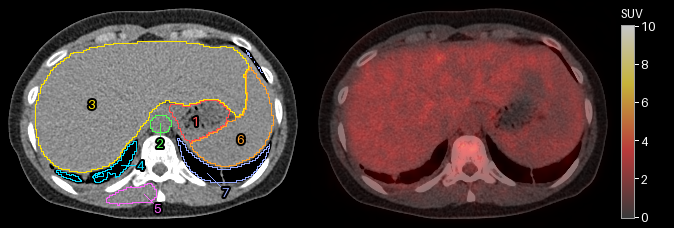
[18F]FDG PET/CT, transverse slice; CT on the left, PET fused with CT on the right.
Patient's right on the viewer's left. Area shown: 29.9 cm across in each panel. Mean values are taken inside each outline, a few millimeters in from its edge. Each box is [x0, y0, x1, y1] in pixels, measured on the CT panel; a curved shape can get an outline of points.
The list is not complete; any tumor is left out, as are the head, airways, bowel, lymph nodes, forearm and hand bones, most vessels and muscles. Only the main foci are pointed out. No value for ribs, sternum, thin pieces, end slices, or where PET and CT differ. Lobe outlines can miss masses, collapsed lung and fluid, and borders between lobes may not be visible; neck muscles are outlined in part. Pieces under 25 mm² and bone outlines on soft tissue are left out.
Lower chest and upper abdomen.
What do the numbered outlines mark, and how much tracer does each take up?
1: stomach, SUVmean about 1.1
2: aorta, SUVmean about 1.7
3: liver, SUVmean about 2.3
4: right lower lobe
5: right deep back muscles, SUVmean about 0.7
6: spleen, SUVmean about 1.7
7: left lower lobe, SUVmean about 0.8
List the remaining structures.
Left deep back muscles: [164, 183, 219, 203]; SUVmean about 0.8
Vertebrae (parts of two levels): [133, 137, 183, 185] and [158, 190, 163, 200]; SUVmean about 2.9
Right ribs: [47, 52, 65, 66] and [29, 87, 37, 103] and [29, 124, 35, 151] and [107, 164, 140, 191] and [53, 177, 77, 194]
Left ribs: [234, 38, 251, 49] and [261, 67, 273, 83] and [275, 100, 280, 123] and [241, 160, 266, 186] and [179, 162, 204, 184]